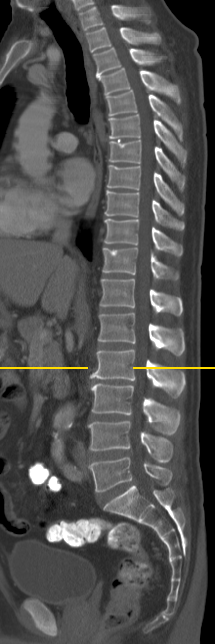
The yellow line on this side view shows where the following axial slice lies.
The slice is at L2.
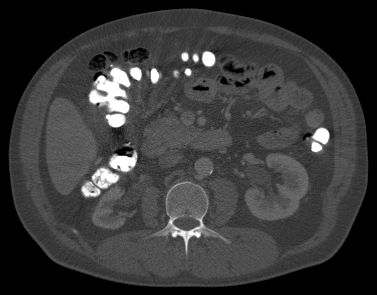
CT, axial slice, bone window.
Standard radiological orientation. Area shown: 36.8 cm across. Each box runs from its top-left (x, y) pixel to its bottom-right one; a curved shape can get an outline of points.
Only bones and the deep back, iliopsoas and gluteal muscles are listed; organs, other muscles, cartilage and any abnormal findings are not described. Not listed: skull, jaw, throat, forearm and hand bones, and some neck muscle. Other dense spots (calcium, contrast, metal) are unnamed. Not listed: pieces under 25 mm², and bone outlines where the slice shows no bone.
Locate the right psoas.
At (141, 189) to (159, 224).
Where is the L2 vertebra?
Outline (181, 181) (191, 181) (205, 191) (208, 208) (202, 218) (203, 225) (228, 241) (211, 234) (190, 236) (186, 253) (186, 243) (180, 234) (153, 234) (169, 222) (166, 195).
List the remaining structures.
Right deep back muscles: (101, 242) to (182, 274)
Left deep back muscles: (192, 238) to (272, 276)
Left psoas: (212, 180) to (235, 224)